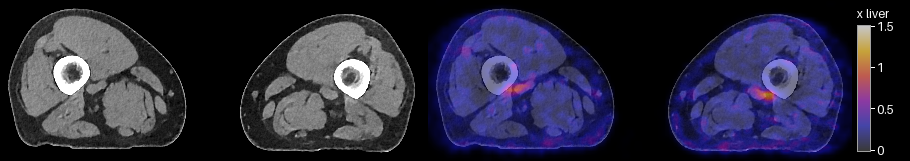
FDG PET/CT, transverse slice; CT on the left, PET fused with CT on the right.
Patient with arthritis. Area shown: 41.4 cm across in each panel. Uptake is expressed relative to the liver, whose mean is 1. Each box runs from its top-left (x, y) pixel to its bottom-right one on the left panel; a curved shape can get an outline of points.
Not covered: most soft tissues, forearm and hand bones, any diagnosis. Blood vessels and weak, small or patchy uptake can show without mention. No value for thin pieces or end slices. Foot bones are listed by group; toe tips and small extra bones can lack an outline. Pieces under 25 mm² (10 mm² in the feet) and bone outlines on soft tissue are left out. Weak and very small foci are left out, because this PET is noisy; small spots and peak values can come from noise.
Thigh level.
| Structure | Location | Uptake |
|---|---|---|
| left femur | (335, 58) to (371, 97) | mean uptake 0.1 times the liver's |
| right femur | (54, 55) to (89, 94) | mean uptake 0.1 times the liver's |